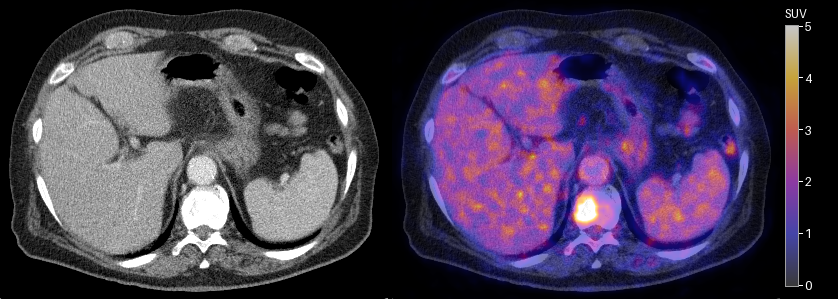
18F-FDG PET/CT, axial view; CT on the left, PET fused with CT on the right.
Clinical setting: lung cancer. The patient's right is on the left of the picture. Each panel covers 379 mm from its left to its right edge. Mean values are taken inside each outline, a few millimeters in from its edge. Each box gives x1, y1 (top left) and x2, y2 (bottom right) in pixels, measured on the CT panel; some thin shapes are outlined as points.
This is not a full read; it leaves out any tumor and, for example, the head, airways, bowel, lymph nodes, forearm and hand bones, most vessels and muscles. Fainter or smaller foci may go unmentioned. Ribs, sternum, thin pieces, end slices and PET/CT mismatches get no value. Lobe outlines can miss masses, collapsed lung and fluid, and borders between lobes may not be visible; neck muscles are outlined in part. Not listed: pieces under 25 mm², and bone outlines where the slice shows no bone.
Level of the lung bases and upper abdomen.
Anatomy and uptake:
- Liver: x1=40 y1=51 x2=182 y2=253; SUVmean about 2.1
- Left lower lobe: outline 231,203 244,227 257,240 267,245 268,243 278,245 278,247 263,247 243,235 231,212
- Right lower lobe: x1=153 y1=223 x2=172 y2=249
- Spleen: x1=243 y1=151 x2=336 y2=241; SUVmean about 2.2, similar to the liver
- Stomach: x1=159 y1=52 x2=259 y2=176; SUVmean about 1.3, below the liver
- Aorta: x1=187 y1=156 x2=216 y2=184; SUVmean about 1.9, similar to the liver
- Inferior vena cava: x1=162 y1=160 x2=176 y2=172
- Portal and splenic vein: x1=128 y1=136 x2=138 y2=147 and x1=111 y1=160 x2=121 y2=167
- Left deep back muscles: x1=210 y1=246 x2=261 y2=272; SUVmean about 1.0
- Right deep back muscles: x1=151 y1=246 x2=198 y2=273; SUVmean about 0.8
- Vertebrae (parts of two levels): x1=182 y1=188 x2=227 y2=229 and outline 190,234 200,240 219,236 226,244 214,242 208,245 206,250 202,250 195,242 187,242 174,255 174,246 and x1=200 y1=260 x2=207 y2=267; SUVmean about 2.1 outside the focus
- Right ribs: x1=50 y1=65 x2=72 y2=82 and x1=34 y1=120 x2=41 y2=142 and x1=37 y1=176 x2=61 y2=224 and x1=122 y1=254 x2=156 y2=265
- Left ribs: x1=296 y1=54 x2=324 y2=72 and x1=337 y1=100 x2=346 y2=124 and x1=344 y1=153 x2=355 y2=196 and x1=265 y1=243 x2=312 y2=259
Focal uptake in the spine, at x1=183 y1=197 x2=204 y2=221: peak over SUV 5, where the scale ends.